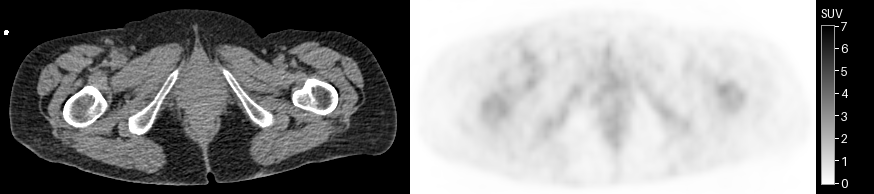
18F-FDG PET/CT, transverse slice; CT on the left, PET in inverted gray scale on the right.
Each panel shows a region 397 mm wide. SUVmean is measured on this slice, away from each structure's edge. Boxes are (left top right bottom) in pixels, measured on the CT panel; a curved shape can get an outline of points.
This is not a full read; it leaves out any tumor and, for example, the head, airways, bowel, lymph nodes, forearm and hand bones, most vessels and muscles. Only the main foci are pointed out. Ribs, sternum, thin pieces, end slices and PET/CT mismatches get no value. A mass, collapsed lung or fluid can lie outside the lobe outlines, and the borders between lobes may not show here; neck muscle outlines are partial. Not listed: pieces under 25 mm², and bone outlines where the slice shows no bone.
Pelvis.
Anatomy and uptake:
Left gluteus maximus: (253 122 334 162); mean SUV 0.7
Right gluteus maximus: (64 132 163 170); mean SUV 0.8
Left iliopsoas muscle: (296 74 303 79)
Right iliopsoas muscle: (90 71 104 87)
Left ischiopubic ramus and ischium: outline 222,69 232,75 256,105 272,115 269,125 262,127 251,119 225,79; mean SUV 1.6
Right ischiopubic ramus and ischium: outline 176,69 177,77 161,100 150,127 143,133 133,133 128,127 130,117 153,101; mean SUV 1.6
Left femur: (293 78 337 114); mean SUV 1.7
Right femur: (63 85 106 127); mean SUV 1.8